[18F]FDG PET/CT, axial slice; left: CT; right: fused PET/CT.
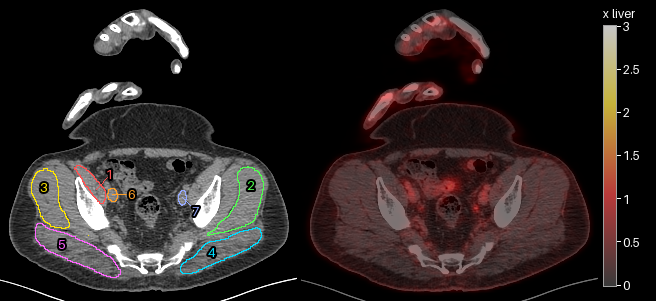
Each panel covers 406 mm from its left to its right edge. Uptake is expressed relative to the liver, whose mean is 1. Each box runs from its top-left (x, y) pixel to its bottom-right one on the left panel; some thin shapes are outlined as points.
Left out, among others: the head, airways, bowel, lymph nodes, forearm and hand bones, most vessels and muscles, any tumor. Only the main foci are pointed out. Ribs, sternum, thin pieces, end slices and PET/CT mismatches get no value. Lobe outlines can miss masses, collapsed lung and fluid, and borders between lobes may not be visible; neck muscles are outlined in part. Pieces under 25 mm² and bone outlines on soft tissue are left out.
Pelvis.
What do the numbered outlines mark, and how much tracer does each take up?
1: right iliopsoas, mean uptake 0.2 times the liver's
2: left gluteus medius, mean uptake 0.2 times the liver's
3: right gluteus medius, mean uptake 0.2 times the liver's
4: left gluteus maximus, mean uptake 0.2 times the liver's
5: right gluteus maximus, mean uptake 0.2 times the liver's
6: right iliac vein, mean uptake 0.7 times the liver's
7: left iliac vein
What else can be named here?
Left iliac artery: (183, 184) to (189, 190)
Right iliac artery: (104, 182) to (110, 189)
Left gluteus minimus: (216, 171) to (236, 219); mean uptake 0.2 times the liver's
Right gluteus minimus: (60, 172) to (86, 224); mean uptake 0.2 times the liver's
Left iliopsoas: (186, 160) to (223, 201); mean uptake 0.3 times the liver's
Left ilium: (193, 175) to (220, 227) and (185, 242) to (192, 250); mean uptake 0.1 times the liver's
Right ilium: (76, 177) to (109, 230) and (107, 244) to (115, 252); mean uptake 0.1 times the liver's
Sacrum: (114, 246) to (184, 273); mean uptake 0.1 times the liver's